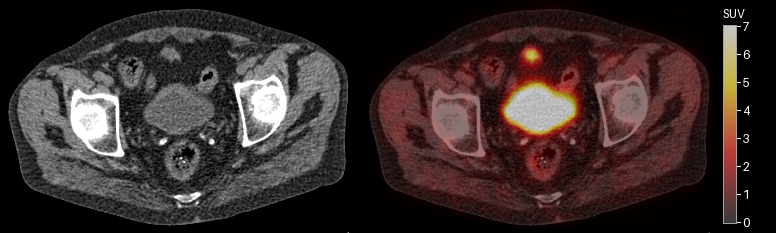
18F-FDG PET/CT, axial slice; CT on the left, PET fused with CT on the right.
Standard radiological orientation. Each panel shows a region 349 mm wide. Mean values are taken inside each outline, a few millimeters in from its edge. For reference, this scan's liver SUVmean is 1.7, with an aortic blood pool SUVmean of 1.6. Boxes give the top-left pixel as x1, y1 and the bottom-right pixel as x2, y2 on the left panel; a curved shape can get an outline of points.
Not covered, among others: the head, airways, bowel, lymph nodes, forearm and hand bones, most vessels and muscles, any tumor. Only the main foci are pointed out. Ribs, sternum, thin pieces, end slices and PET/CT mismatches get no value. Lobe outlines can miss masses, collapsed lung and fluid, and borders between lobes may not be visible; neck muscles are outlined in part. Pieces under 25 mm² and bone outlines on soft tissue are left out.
Pelvis.
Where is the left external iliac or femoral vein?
At x1=236 y1=63 x2=247 y2=74.
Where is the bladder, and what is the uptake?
At x1=144 y1=84 x2=214 y2=129; peak above the display maximum of SUV 7.
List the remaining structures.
Left gluteus maximus: outline 327,121 326,148 313,165 283,182 239,199 227,202 214,199 231,177 276,157; mean SUV 0.7
Right iliopsoas muscle: x1=59 y1=69 x2=104 y2=92; mean SUV 0.9
Left iliopsoas muscle: x1=247 y1=49 x2=289 y2=79; mean SUV 1.0
Left external iliac or femoral artery: x1=247 y1=57 x2=256 y2=66
Right iliac bone and acetabulum: x1=71 y1=89 x2=122 y2=156; mean SUV 0.7
Right gluteus minimus: outline 50,93 84,148 71,145 62,132 46,119 45,103; mean SUV 0.8
Left gluteus medius: x1=299 y1=64 x2=335 y2=131; mean SUV 0.9
Right external iliac or femoral vein: x1=103 y1=75 x2=113 y2=85
Right external iliac or femoral artery: x1=93 y1=70 x2=104 y2=80
Left iliac bone and acetabulum: x1=234 y1=75 x2=286 y2=146; mean SUV 0.7
Left gluteus minimus: x1=280 y1=67 x2=312 y2=131; mean SUV 0.9
Sacrum: x1=174 y1=192 x2=199 y2=202
Right gluteus maximus: x1=39 y1=154 x2=161 y2=208; mean SUV 0.8
Right gluteus medius: x1=19 y1=93 x2=61 y2=154; mean SUV 1.1
Left femur: x1=262 y1=101 x2=273 y2=111
Right femur: x1=86 y1=118 x2=93 y2=127
Further areas of uptake in the abdomen or pelvis: x1=165 y1=50 x2=175 y2=59; SUV up to 6.0 here.